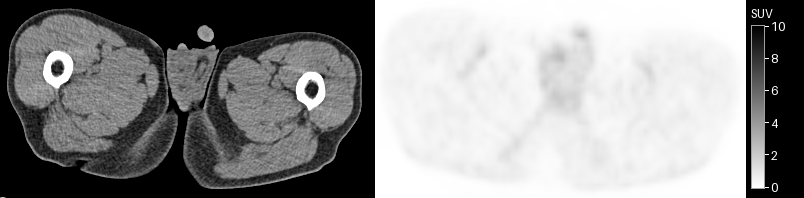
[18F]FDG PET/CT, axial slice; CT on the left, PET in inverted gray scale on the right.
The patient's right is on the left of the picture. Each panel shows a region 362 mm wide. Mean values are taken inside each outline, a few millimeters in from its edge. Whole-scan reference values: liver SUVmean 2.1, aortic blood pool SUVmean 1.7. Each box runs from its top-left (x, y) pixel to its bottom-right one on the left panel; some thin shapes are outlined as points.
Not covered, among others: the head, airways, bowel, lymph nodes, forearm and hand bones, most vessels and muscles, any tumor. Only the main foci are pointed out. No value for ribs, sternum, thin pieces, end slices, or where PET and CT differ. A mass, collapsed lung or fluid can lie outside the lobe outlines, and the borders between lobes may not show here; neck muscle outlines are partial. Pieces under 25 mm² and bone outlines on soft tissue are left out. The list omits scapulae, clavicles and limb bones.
Upper thighs.
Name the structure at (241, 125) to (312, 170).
Left gluteus maximus, SUVmean 0.5.
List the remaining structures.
Right gluteus maximus: (50, 114) to (101, 149); SUVmean 0.5